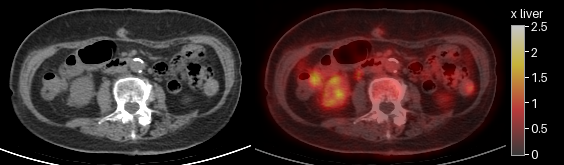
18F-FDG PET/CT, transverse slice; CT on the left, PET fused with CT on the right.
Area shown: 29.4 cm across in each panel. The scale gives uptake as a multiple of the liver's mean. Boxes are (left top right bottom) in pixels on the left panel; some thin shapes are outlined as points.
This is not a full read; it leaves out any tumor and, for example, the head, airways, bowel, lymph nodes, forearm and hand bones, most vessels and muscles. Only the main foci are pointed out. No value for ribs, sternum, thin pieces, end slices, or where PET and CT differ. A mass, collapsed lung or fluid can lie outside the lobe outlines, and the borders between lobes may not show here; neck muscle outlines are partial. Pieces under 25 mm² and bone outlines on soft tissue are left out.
Abdominal level.
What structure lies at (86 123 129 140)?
Right paraspinal muscles, about 0.3 x liver.
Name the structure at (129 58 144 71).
Aorta.
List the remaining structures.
Right psoas muscle: (97 83 111 111); about 0.3 x liver
Vertebrae (parts of two levels): (100 78 152 123) and (139 117 145 124); about 0.8 x liver
Left paraspinal muscles: (139 118 179 139); about 0.2 x liver
Left psoas muscle: (155 86 164 108)
Right kidney: (68 77 93 105); about 1.2 x liver